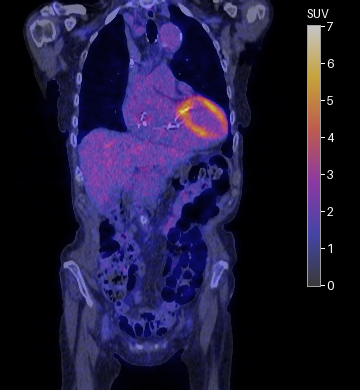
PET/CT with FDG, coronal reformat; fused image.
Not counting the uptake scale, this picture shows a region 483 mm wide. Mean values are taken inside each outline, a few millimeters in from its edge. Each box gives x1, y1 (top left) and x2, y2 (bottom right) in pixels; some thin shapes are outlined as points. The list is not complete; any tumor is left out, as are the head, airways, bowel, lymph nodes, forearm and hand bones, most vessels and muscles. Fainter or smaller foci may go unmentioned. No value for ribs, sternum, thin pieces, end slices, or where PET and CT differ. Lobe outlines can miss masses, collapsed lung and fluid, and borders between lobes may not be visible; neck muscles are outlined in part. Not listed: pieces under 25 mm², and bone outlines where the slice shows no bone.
The plane lies in the front part of the trunk.
Gallbladder x1=101 y1=197 x2=116 y2=213: mean SUV 1.6. Liver, x1=78 y1=129 x2=192 y2=211, mean SUV 2.1. Lower lobe of the right lung at x1=86 y1=118 x2=106 y2=128 and x1=77 y1=133 x2=85 y2=140. The middle lobe of the right lung is at x1=78 y1=90 x2=125 y2=132, mean SUV 0.6. Upper lobe of the left lung, x1=170 y1=6 x2=228 y2=117 and x1=222 y1=135 x2=231 y2=155, mean SUV 0.5. The upper lobe of the right lung is at x1=79 y1=15 x2=127 y2=96, mean SUV 0.5. Pancreas x1=137 y1=171 x2=164 y2=198: mean SUV 1.9. The stomach with its contents is at x1=151 y1=159 x2=191 y2=179, mean SUV 1.2. The heart muscle is at x1=171 y1=96 x2=227 y2=141, mean SUV 3.8. The right atrium is at x1=121 y1=94 x2=155 y2=134, mean SUV 2.0. Left ventricle, x1=188 y1=103 x2=221 y2=136, mean SUV 2.5. The right ventricle is at x1=149 y1=120 x2=213 y2=147, mean SUV 2.0. The aorta is at x1=135 y1=81 x2=164 y2=111 and x1=157 y1=24 x2=181 y2=50 and x1=140 y1=216 x2=146 y2=230, mean SUV 2.0. The right external iliac or femoral artery is at x1=102 y1=315 x2=108 y2=338. The pulmonary artery is at x1=147 y1=66 x2=173 y2=93, mean SUV 1.9. Right gluteus minimus at x1=71 y1=276 x2=76 y2=291. Left iliopsoas muscle x1=200 y1=283 x2=213 y2=318: mean SUV 0.7. Right iliopsoas muscle, x1=84 y1=294 x2=97 y2=327, mean SUV 0.6. Left iliac bone x1=210 y1=261 x2=227 y2=286: mean SUV 1.3. The right iliac bone is at outline 66,261 75,262 89,296 89,303 87,303 85,296 79,290 74,274 70,269 64,267 64,262, mean SUV 1.0. Right pubic bone near the pubic tubercle: x1=135 y1=345 x2=139 y2=348. Left clavicle at x1=213 y1=0 x2=221 y2=3. The right clavicle is at x1=52 y1=2 x2=84 y2=14, mean SUV 0.7. Left humerus, x1=246 y1=4 x2=264 y2=21, mean SUV 0.4. Right humerus, x1=30 y1=19 x2=55 y2=46, mean SUV 0.5. The left scapula is at x1=225 y1=0 x2=236 y2=16, mean SUV 0.5. Right scapula x1=41 y1=6 x2=54 y2=18 and x1=65 y1=15 x2=74 y2=31: mean SUV 0.8. Vertebra at x1=139 y1=0 x2=155 y2=6. Right ribs at x1=128 y1=2 x2=131 y2=5 and x1=104 y1=11 x2=116 y2=23 and x1=90 y1=34 x2=96 y2=42 and x1=81 y1=51 x2=87 y2=61 and x1=77 y1=73 x2=81 y2=83 and x1=74 y1=96 x2=78 y2=104 and x1=73 y1=116 x2=76 y2=126 and x1=71 y1=133 x2=75 y2=145 and x1=76 y1=167 x2=81 y2=179. Left ribs at x1=180 y1=6 x2=191 y2=16 and x1=203 y1=24 x2=208 y2=33 and x1=212 y1=41 x2=218 y2=51 and x1=220 y1=60 x2=226 y2=72 and x1=227 y1=86 x2=230 y2=98 and x1=229 y1=112 x2=233 y2=125 and x1=232 y1=133 x2=237 y2=151.